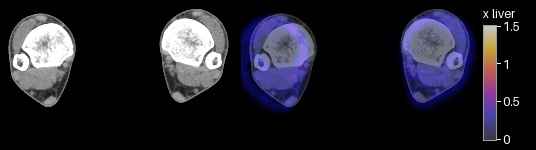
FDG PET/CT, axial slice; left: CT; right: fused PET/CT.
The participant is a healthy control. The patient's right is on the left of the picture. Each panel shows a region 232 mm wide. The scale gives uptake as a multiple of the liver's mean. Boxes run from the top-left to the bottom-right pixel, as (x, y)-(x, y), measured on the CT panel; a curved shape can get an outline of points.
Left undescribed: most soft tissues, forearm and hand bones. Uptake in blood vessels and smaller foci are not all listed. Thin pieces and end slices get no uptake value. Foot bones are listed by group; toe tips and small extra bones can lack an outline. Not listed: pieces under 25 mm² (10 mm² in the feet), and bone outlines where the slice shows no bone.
Lower legs.
Outlined structures:
- Left fibula: (205, 51)-(221, 69); mean uptake 0.2 times the liver's
- Right fibula: (13, 53)-(29, 70); mean uptake 0.3 times the liver's
- Left tibia: (161, 19)-(214, 66); mean uptake 0.1 times the liver's
- Right tibia: (22, 23)-(72, 68); mean uptake 0.1 times the liver's